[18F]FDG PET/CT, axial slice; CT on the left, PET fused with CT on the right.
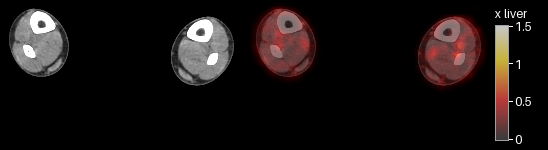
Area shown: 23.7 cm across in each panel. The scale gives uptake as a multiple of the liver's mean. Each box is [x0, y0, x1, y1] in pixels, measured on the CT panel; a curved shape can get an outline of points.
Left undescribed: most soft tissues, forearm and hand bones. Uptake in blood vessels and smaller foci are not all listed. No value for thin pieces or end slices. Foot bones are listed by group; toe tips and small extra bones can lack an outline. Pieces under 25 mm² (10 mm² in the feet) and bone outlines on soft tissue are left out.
Lower legs.
[{"structure": "left fibula", "location": "[207, 53, 217, 64]"}, {"structure": "right fibula", "location": "[23, 45, 34, 57]"}, {"structure": "left tibia", "location": "[187, 19, 212, 42]", "uptake": "mean uptake 0.1 times the liver's"}, {"structure": "right tibia", "location": "[30, 11, 54, 33]", "uptake": "mean uptake 0.1 times the liver's"}]